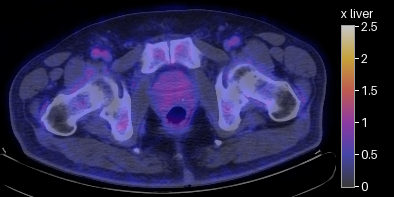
18F-FDG PET/CT, transverse slice; PET fused with CT.
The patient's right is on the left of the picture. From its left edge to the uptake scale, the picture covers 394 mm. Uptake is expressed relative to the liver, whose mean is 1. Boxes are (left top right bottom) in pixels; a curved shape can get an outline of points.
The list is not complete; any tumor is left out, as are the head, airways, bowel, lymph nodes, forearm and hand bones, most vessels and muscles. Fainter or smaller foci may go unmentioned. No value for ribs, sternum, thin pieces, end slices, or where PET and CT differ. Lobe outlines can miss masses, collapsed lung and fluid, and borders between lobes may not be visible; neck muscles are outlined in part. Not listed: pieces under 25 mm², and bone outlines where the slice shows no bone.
The slice passes through the pelvis.
[{"structure": "left femoral artery", "location": "(231 36 239 45)"}, {"structure": "right femoral artery", "location": "(91 49 99 58)"}, {"structure": "left femoral vein", "location": "(223 40 231 49)"}, {"structure": "right femoral vein", "location": "(101 51 110 60)"}, {"structure": "left gluteus maximus", "location": "(199 120 306 166)", "uptake": "mean uptake 0.2 times the liver's"}, {"structure": "right gluteus maximus", "location": "(44 138 162 173)", "uptake": "mean uptake 0.2 times the liver's"}, {"structure": "left iliopsoas", "location": "(239 40 274 74)", "uptake": "mean uptake 0.3 times the liver's"}, {"structure": "right iliopsoas", "location": "(64 58 97 83)", "uptake": "mean uptake 0.3 times the liver's"}, {"structure": "left acetabulum and ischium", "location": "(215 76 247 130)", "uptake": "mean uptake 0.5 times the liver's"}, {"structure": "left pubic bone", "location": "(170 38 199 68)", "uptake": "mean uptake 0.7 times the liver's"}, {"structure": "right acetabulum and ischium", "location": "(101 91 132 140)", "uptake": "mean uptake 0.5 times the liver's"}, {"structure": "right pubic bone", "location": "(141 42 168 72)", "uptake": "mean uptake 0.6 times the liver's"}, {"structure": "left femur", "location": "(227 63 299 121)", "uptake": "mean uptake 0.3 times the liver's"}, {"structure": "right femur", "location": "(42 75 118 135)", "uptake": "mean uptake 0.3 times the liver's"}]